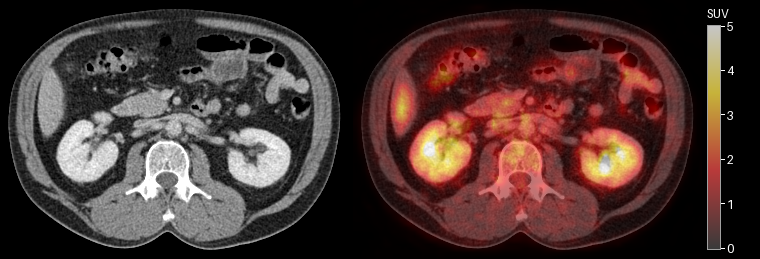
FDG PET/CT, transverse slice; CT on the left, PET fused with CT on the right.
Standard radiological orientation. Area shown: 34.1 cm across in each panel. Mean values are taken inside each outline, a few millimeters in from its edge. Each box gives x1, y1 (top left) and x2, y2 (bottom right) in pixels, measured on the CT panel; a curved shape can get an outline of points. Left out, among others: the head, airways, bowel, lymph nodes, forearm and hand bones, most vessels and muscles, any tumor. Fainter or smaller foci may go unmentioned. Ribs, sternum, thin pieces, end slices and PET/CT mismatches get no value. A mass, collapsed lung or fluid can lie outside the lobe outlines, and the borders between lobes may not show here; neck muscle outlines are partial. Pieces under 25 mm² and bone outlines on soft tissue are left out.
Abdominal level.
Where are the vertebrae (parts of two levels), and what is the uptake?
Outline 157,141 173,141 184,149 187,177 210,197 193,193 189,199 183,199 182,189 176,185 179,177 173,171 165,170 155,175 158,185 145,199 139,191 126,193 145,179 146,157 and x1=163 y1=214 x2=172 y2=219; SUVmean about 2.2.
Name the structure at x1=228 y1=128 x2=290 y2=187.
Left kidney, SUVmean about 2.9.
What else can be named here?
Right deep back muscles: x1=93 y1=195 x2=162 y2=236; SUVmean about 0.8
Right kidney: x1=57 y1=120 x2=118 y2=180 and x1=93 y1=111 x2=112 y2=124; SUVmean about 3.3
Aorta: x1=165 y1=120 x2=181 y2=134
Inferior vena cava: x1=134 y1=120 x2=152 y2=127
Pancreas: x1=128 y1=91 x2=167 y2=116; SUVmean about 2.1
Left psoas: x1=191 y1=146 x2=210 y2=182; SUVmean about 0.9
Left deep back muscles: x1=176 y1=197 x2=239 y2=236; SUVmean about 0.8
Right psoas: x1=126 y1=146 x2=141 y2=180; SUVmean about 1.0
Liver: x1=37 y1=69 x2=64 y2=136
Increased uptake in or close to the left kidney lies at x1=247 y1=156 x2=256 y2=171; peak over SUV 5, where the scale ends. Increased uptake in or close to the right kidney lies at x1=71 y1=143 x2=80 y2=155; peak over SUV 5, where the scale ends.